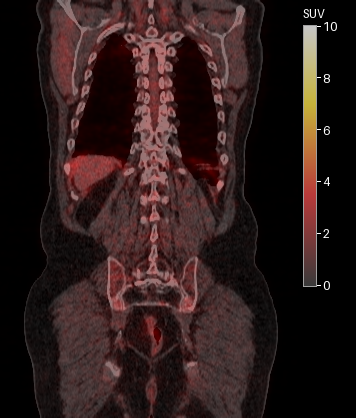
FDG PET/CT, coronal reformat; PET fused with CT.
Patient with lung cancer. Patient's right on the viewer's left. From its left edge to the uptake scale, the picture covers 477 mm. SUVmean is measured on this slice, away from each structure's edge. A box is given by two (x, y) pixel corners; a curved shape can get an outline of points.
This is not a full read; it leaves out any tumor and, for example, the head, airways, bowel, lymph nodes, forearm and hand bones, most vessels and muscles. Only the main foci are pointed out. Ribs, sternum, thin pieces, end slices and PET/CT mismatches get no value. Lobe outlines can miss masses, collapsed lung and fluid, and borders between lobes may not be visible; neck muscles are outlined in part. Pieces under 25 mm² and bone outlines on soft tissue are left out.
The plane lies in the back part of the trunk.
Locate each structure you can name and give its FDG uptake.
Liver (73, 156)-(113, 188): SUVmean 2.1. The left lower lobe is at (173, 67)-(215, 166) and (191, 169)-(197, 175), SUVmean 0.5. Right lower lobe, (74, 75)-(135, 162), SUVmean 0.5. Left upper lobe (175, 39)-(207, 76): SUVmean 0.6. The right upper lobe is at (92, 37)-(133, 85), SUVmean 0.7. Left deep back muscles (159, 171)-(201, 267) and (154, 0)-(174, 33): SUVmean 0.9. Right deep back muscles (105, 187)-(147, 271) and (126, 0)-(146, 33): SUVmean 0.9. Left gluteus maximus, (187, 285)-(251, 415), SUVmean 0.5. Right gluteus maximus, (53, 279)-(109, 417), SUVmean 0.6. Left gluteus medius, (197, 262)-(214, 291), SUVmean 0.7. The right gluteus medius is at (93, 261)-(106, 284), SUVmean 0.7. The left ilium is at (180, 257)-(196, 312), SUVmean 1.4. Left ischium at (187, 362)-(193, 368). Right ilium, (107, 255)-(125, 308), SUVmean 1.8. Right ischium at (106, 362)-(118, 376). Sacrum (120, 277)-(183, 310): SUVmean 0.7. Left scapula, outline (238, 6) (243, 7) (240, 23) (226, 33) (222, 39) (227, 64) (226, 83) (222, 83) (221, 79) (225, 74) (225, 62) (220, 39) (218, 36) (211, 35) (211, 32) (217, 32) (218, 34) (227, 32) (236, 18) and (192, 17)-(203, 29) and (205, 30)-(209, 33), SUVmean 1.0. Right scapula, outline (57, 0) (69, 0) (72, 14) (77, 23) (80, 26) (93, 28) (89, 31) (86, 29) (80, 37) (73, 71) (73, 83) (77, 90) (75, 93) (72, 91) (71, 75) (74, 52) (81, 32) (77, 24) (69, 18) and (95, 22)-(106, 29), SUVmean 0.7. Vertebrae (parts of 17 levels) (148, 0)-(152, 8) and (148, 15)-(153, 23) and (128, 22)-(132, 27) and (145, 26)-(157, 36) and (133, 32)-(172, 50) and (154, 49)-(165, 61) and (139, 51)-(148, 61) and (142, 60)-(147, 72) and (158, 60)-(163, 72) and (144, 77)-(147, 87) and (159, 77)-(163, 87) and (159, 92)-(165, 102) and (144, 94)-(148, 102) and (140, 105)-(150, 125) and (158, 105)-(168, 126) and (139, 124)-(170, 145) and (137, 142)-(172, 162) and (139, 154)-(146, 168) and (162, 156)-(168, 168) and (144, 165)-(164, 183) and (140, 174)-(144, 183) and (163, 174)-(167, 183) and (148, 182)-(158, 200) and (140, 195)-(144, 203) and (145, 197)-(146, 201) and (164, 197)-(167, 201) and (150, 204)-(158, 220) and (140, 217)-(144, 222) and (150, 225)-(157, 241) and (148, 246)-(156, 261) and (147, 262)-(161, 275) and (137, 272)-(141, 276): SUVmean 1.4. Right ribs: outline (114, 24) (122, 24) (122, 27) (120, 27) (119, 29) (115, 29) (108, 35) (103, 36) (98, 42) (98, 37) and (124, 34)-(132, 42) and (133, 49)-(138, 55) and (88, 52)-(95, 63) and (135, 62)-(140, 72) and (84, 69)-(91, 80) and (137, 75)-(142, 87) and (81, 86)-(88, 96) and (137, 92)-(142, 100) and (76, 103)-(84, 113) and (135, 105)-(140, 115) and (71, 120)-(78, 130) and (134, 124)-(138, 130) and (67, 139)-(74, 149) and (130, 142)-(136, 153) and (65, 163)-(69, 173) and (124, 169)-(132, 173) and (71, 191)-(77, 198). Left ribs at (186, 26)-(193, 31) and (171, 32)-(183, 42) and (199, 45)-(210, 55) and (167, 47)-(174, 55) and (208, 62)-(215, 72) and (165, 62)-(171, 70) and (165, 75)-(171, 85) and (211, 79)-(219, 89) and (167, 90)-(172, 100) and (214, 94)-(221, 104) and (167, 107)-(174, 115) and (218, 112)-(222, 123) and (170, 126)-(175, 132) and (218, 131)-(224, 143) and (173, 146)-(180, 156) and (220, 154)-(226, 164) and (179, 169)-(185, 173) and (217, 180)-(221, 190).